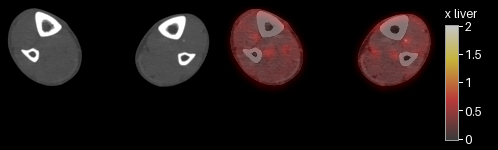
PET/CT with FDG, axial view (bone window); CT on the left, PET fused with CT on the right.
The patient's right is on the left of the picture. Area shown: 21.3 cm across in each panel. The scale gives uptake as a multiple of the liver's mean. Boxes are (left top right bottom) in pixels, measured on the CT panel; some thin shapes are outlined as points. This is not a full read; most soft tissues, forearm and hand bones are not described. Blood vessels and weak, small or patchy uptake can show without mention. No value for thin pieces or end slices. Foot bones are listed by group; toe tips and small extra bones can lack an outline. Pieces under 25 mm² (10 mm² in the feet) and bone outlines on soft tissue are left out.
Lower legs.
On this slice:
Left fibula: (177 51 195 65)
Right fibula: (21 47 39 62)
Left tibia: (158 15 186 40); mean uptake 0.1 times the liver's
Right tibia: (34 11 61 37); mean uptake 0.1 times the liver's